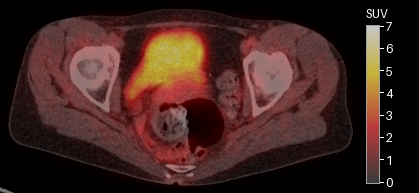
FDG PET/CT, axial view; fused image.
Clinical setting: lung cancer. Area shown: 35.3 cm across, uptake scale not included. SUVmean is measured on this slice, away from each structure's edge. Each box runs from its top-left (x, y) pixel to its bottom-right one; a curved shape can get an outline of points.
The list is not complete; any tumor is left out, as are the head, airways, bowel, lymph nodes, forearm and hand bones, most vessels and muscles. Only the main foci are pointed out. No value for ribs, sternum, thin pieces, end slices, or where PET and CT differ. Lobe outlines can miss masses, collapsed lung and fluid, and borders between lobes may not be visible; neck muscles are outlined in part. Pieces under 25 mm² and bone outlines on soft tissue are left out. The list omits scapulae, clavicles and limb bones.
Pelvis.
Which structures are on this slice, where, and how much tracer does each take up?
Left iliac or femoral artery at (249, 37) to (255, 43). Right iliac or femoral artery: (110, 32) to (115, 39). Left iliac or femoral vein: (239, 40) to (249, 52). Right iliac or femoral vein: (115, 38) to (123, 48). The left gluteus maximus is at outline (316, 107) (322, 107) (320, 116) (323, 121) (322, 133) (317, 136) (264, 149) (228, 168) (213, 168) (212, 164) (224, 150) (270, 121), mean SUV 0.7. Right gluteus maximus outline (38, 97) (53, 106) (88, 115) (115, 130) (142, 149) (154, 161) (155, 168) (152, 171) (141, 168) (94, 143) (53, 128) (39, 114): mean SUV 0.7. Left gluteus medius, (298, 47) to (334, 109), mean SUV 0.9. Right gluteus medius (29, 41) to (60, 103): mean SUV 0.9. Left gluteus minimus outline (301, 47) (306, 47) (311, 53) (314, 76) (300, 96) (280, 105) (289, 87) (300, 76): mean SUV 0.9. The right gluteus minimus is at outline (56, 43) (60, 47) (60, 66) (80, 90) (81, 97) (62, 88) (50, 71) (50, 52), mean SUV 1.1. The left iliopsoas muscle is at (255, 27) to (294, 51), mean SUV 0.9. The right iliopsoas muscle is at (69, 20) to (112, 45), mean SUV 0.9. The left pelvic bone is at (243, 51) to (292, 116), mean SUV 0.9. Right pelvic bone (70, 46) to (120, 110): mean SUV 0.8. The coccyx or lowest sacrum is at (167, 165) to (193, 176).
Further areas of uptake in the abdomen or pelvis: (137, 36) to (202, 83); SUV up to 5.7 here.